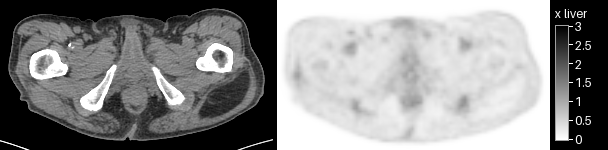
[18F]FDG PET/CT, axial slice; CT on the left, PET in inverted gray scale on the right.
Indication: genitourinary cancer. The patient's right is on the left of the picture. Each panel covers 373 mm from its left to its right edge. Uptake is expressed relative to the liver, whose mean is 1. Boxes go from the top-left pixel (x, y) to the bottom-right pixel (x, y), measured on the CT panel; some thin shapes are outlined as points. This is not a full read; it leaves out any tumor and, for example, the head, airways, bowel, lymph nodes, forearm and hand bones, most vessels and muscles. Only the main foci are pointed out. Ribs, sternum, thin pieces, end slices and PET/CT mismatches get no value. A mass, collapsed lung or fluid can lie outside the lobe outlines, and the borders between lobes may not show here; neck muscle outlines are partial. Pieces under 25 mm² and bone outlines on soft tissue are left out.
Pelvic level.
The left gluteus maximus is at (151, 109) to (202, 131), mean uptake 0.4 times the liver's. Right gluteus maximus, outline (30, 84) (37, 85) (56, 96) (75, 113) (89, 117) (107, 115) (115, 122) (112, 122) (112, 127) (109, 125) (107, 129) (102, 130) (75, 124) (35, 103) (27, 91), mean uptake 0.4 times the liver's. Left iliopsoas at (198, 44) to (205, 49). The left inferior pubic (ischiopubic) ramus and ischium are at outline (153, 67) (182, 94) (183, 99) (180, 103) (172, 104) (167, 101) (156, 82), mean uptake 0.4 times the liver's. The right inferior pubic (ischiopubic) ramus and ischium are at outline (113, 66) (115, 70) (101, 106) (96, 110) (84, 107) (81, 98) (100, 84) (107, 71), mean uptake 0.4 times the liver's. Left femur (196, 43) to (232, 72): mean uptake 0.4 times the liver's. Right femur (29, 49) to (66, 79): mean uptake 0.4 times the liver's.